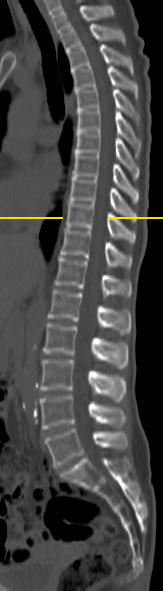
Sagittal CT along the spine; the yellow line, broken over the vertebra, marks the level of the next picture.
The line crosses the T10 vertebral body.
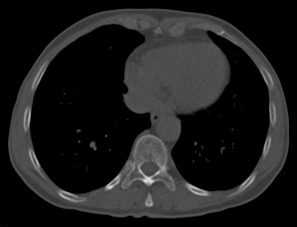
Transverse CT slice, bone window.
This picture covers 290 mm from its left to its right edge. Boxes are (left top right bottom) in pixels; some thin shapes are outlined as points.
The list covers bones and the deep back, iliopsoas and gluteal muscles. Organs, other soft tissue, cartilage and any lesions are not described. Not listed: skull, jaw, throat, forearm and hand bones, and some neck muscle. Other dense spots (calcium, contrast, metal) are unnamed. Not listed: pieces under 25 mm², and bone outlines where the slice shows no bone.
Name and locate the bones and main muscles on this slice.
Labeled structures:
Part of T9: (145 193 152 205)
T10 vertebra: (120 134 175 190)
Left 5th rib: (217 31 233 42)
Left 6th rib: (261 68 272 88)
Left 7th rib: (270 103 275 125)
Left 8th rib: (264 137 270 158)
Left 9th rib: (228 174 253 196)
Left 10th rib: (184 183 207 195)
Right 6th rib: (31 63 46 90)
Right 7th rib: (23 108 30 132)
Right 8th rib: (30 149 44 178)
Right 9th rib: (59 191 86 201)
Right 10th rib: (105 160 131 189)
Left deep back muscles: (154 185 199 207)
Right deep back muscles: (100 185 144 205)